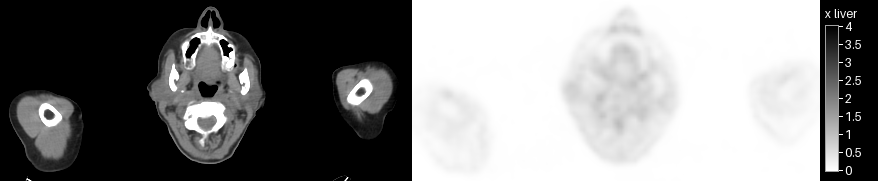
[18F]FDG PET/CT, axial slice; left: CT; right: PET, darker meaning more uptake.
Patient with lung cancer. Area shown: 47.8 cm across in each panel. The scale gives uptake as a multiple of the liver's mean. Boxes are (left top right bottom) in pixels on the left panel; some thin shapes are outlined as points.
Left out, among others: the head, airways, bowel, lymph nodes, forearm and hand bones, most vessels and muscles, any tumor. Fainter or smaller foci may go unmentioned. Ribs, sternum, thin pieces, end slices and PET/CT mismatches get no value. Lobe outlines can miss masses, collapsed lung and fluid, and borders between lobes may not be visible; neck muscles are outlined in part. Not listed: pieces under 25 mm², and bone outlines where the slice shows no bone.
Level of the upper cervical spine.
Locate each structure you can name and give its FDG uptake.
[{"structure": "left humerus", "location": "(348 79 372 104)", "uptake": "mean uptake 0.3 times the liver's"}, {"structure": "right humerus", "location": "(39 103 61 126)", "uptake": "mean uptake 0.3 times the liver's"}, {"structure": "cervical vertebrae (parts of two levels)", "location": "(184 102 225 133) and (185 121 190 128) and (200 133 205 144)", "uptake": "mean uptake 0.7 times the liver's"}]